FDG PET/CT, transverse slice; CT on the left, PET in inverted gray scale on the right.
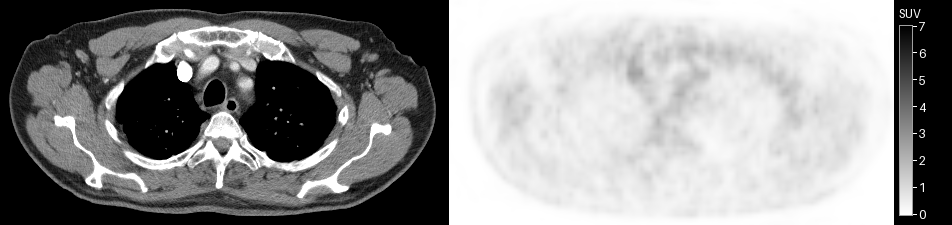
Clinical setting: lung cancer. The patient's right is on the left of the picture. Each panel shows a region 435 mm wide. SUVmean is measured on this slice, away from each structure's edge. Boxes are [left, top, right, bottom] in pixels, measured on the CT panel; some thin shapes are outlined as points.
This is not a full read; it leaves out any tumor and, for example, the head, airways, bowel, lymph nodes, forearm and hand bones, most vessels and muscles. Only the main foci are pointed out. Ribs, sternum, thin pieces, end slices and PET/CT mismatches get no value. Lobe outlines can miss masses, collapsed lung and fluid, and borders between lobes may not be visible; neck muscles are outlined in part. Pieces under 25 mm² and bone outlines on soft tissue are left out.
The slice passes through the chest.
Anatomy and uptake:
- Upper lobe of the left lung: [239, 61, 334, 160]; mean SUV 0.5
- Upper lobe of the right lung: [116, 63, 208, 159]; mean SUV 0.6
- Left paraspinal muscles: [226, 163, 258, 188]; mean SUV 0.5
- Right paraspinal muscles: [181, 161, 215, 186]; mean SUV 0.9
- Right clavicle: [184, 48, 193, 56]
- Left scapula: outline 375,123 389,125 390,131 375,134 367,152 340,171 337,181 347,187 345,190 335,191 326,185 317,185 302,196 298,195 307,181 323,174 331,176 348,158 361,154 369,143 371,127; mean SUV 0.7
- Right scapula: outline 57,115 73,118 78,142 102,166 121,174 135,174 146,189 142,190 132,178 112,173 101,176 100,186 89,184 86,179 93,171 92,159 75,144 67,127 55,123; mean SUV 0.9
- Sternum: [187, 27, 250, 47]
- Vertebrae (parts of two levels): [206, 112, 240, 137] and [187, 141, 218, 166] and outline 235,141 240,150 246,152 255,161 257,166 255,170 234,157 229,159 226,157 and [216, 158, 228, 186]; mean SUV 1.1
- Right ribs: [147, 39, 172, 66] and [105, 84, 123, 108] and [105, 121, 118, 140] and outline 203,136 202,145 181,165 149,168 130,159 125,153 147,160 167,160 192,148
- Left ribs: outline 264,35 283,44 288,49 294,62 285,59 269,59 270,55 275,53 276,47 269,40 264,39 and [316, 74, 340, 94] and [339, 107, 346, 125] and outline 242,135 253,148 275,163 297,163 333,141 335,143 322,159 292,171 260,164 242,146